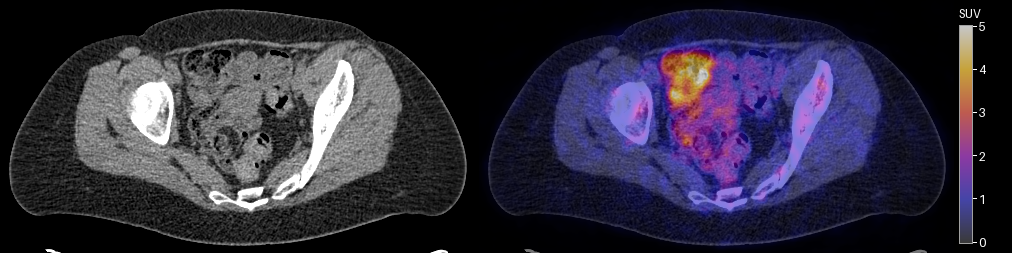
FDG PET/CT, axial view; CT on the left, PET fused with CT on the right.
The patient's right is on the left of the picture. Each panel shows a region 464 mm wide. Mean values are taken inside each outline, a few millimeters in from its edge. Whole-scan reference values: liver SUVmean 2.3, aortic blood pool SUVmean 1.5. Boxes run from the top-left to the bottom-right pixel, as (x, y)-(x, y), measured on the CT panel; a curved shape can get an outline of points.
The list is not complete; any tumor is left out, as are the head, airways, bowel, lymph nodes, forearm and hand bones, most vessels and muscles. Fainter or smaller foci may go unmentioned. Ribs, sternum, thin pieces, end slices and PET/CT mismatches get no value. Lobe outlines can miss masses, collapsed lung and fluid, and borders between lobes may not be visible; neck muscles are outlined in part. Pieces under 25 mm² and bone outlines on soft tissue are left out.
Pelvis.
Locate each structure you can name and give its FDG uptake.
The left external iliac artery is at (296, 61)-(305, 74). The right external iliac or femoral artery is at (164, 59)-(174, 68). The left external iliac vein is at (290, 73)-(300, 94). Right external iliac or femoral vein: (170, 66)-(182, 83). The left gluteus maximus is at outline (380, 146) (386, 147) (386, 155) (377, 168) (320, 194) (306, 195) (307, 189) (324, 173), SUVmean 0.6. The right gluteus maximus is at outline (79, 136) (96, 146) (115, 147) (166, 162) (185, 173) (205, 193) (209, 205) (198, 205) (160, 183) (95, 168) (81, 154), SUVmean 0.6. The left gluteus medius is at (332, 58)-(397, 158), SUVmean 0.8. Right gluteus medius, (75, 82)-(114, 146), SUVmean 0.6. Left gluteus minimus (341, 59)-(371, 123): SUVmean 0.7. Right gluteus minimus (107, 99)-(142, 137): SUVmean 0.7. Left iliopsoas (300, 42)-(346, 98): SUVmean 0.8. Right iliopsoas, (129, 55)-(168, 80), SUVmean 0.6. The left ilium is at outline (340, 61) (348, 62) (351, 70) (351, 100) (332, 130) (314, 171) (301, 186) (301, 172) (312, 152) (316, 101) (332, 80), SUVmean 1.6. Right ilium and acetabulum, (130, 81)-(172, 143), SUVmean 1.2. Sacrum (209, 187)-(268, 209) and (272, 175)-(300, 198): SUVmean 1.2. Right femur at (128, 93)-(145, 111).
There is also increased uptake at (199, 57)-(230, 87) and (192, 90)-(202, 100) (highest among them: peak above SUV 5, the top of the scale).